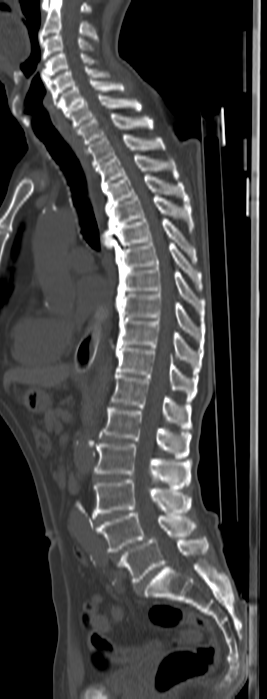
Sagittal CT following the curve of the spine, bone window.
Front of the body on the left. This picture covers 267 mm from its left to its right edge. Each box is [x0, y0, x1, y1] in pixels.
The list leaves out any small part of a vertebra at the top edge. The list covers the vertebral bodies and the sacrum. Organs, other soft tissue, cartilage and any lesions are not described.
Vertebral levels from the top down:
C2: [39, 0, 63, 38] (cut by the top edge)
C3: [42, 36, 63, 53]
C4: [42, 54, 66, 77]
C5: [48, 74, 72, 94]
C6: [57, 89, 80, 110]
C7: [67, 104, 91, 123]
T1: [80, 121, 102, 140]
T2: [90, 141, 111, 161]
T3: [99, 160, 122, 181]
T4: [104, 180, 133, 203]
T5: [107, 201, 142, 224]
T6: [109, 222, 151, 245]
T7: [115, 246, 156, 272]
T8: [117, 270, 160, 295]
T9: [115, 296, 160, 317]
T10: [118, 319, 158, 344]
T11: [117, 348, 154, 374]
T12: [112, 375, 148, 405]
L1: [104, 408, 141, 437]
L2: [96, 444, 134, 473]
L3: [96, 480, 134, 512]
L4: [99, 513, 142, 551]
L5: [120, 541, 162, 580]
Sacrum and coccyx: [145, 558, 242, 686]